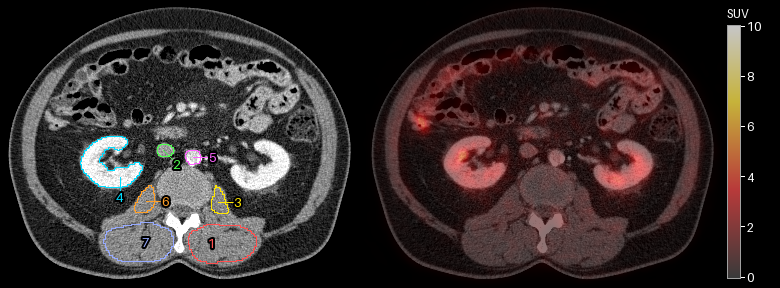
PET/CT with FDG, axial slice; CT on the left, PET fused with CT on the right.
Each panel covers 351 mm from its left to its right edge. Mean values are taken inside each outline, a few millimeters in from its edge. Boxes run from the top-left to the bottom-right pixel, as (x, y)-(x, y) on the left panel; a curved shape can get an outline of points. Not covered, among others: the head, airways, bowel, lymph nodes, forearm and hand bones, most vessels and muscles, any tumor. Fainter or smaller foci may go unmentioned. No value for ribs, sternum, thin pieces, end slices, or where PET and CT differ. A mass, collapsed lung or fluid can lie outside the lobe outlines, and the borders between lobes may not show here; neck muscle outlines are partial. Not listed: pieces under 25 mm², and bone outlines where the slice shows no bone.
The slice passes through the abdomen.
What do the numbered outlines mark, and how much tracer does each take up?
1: left deep back muscles, SUVmean 0.6
2: inferior vena cava
3: left psoas, SUVmean 0.9
4: right kidney, SUVmean 2.5
5: aorta
6: right psoas, SUVmean 0.9
7: right deep back muscles, SUVmean 0.6
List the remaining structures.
Left kidney: (231, 139)-(290, 189); SUVmean 2.7
Vertebrae (parts of two levels): (192, 213)-(199, 223) and outline (169, 216) (177, 219) (181, 225) (191, 216) (197, 222) (197, 226) (188, 227) (182, 233) (180, 252) (174, 247) (178, 240) (177, 231) (166, 223)
Increased uptake in or close to the right kidney lies at (96, 151)-(102, 160); peak SUV 4.9 in this picture.
Further areas of uptake in the abdomen or pelvis: (55, 117)-(61, 127); peak SUV 4.5 in this picture.